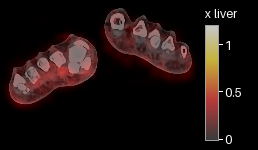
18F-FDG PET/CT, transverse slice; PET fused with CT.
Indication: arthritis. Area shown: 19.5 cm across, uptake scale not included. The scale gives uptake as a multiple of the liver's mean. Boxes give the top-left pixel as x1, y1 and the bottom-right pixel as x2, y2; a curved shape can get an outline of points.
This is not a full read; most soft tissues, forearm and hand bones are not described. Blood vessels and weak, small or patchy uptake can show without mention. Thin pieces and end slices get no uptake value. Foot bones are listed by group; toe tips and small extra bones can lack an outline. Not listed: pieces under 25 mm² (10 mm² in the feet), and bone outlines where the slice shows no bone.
The slice passes through the ankles or feet.
Structures:
Left metatarsal and toe bones: outline 141,20 147,34 157,29 162,43 171,35 174,46 171,53 165,54 161,45 155,48 147,37 135,33 135,27 and x1=112 y1=12 x2=124 y2=31 and x1=181 y1=44 x2=186 y2=59
Right metatarsal and toe bones: x1=38 y1=40 x2=89 y2=73 and x1=15 y1=75 x2=26 y2=93 and x1=26 y1=67 x2=38 y2=82; mean uptake 0.1 times the liver's